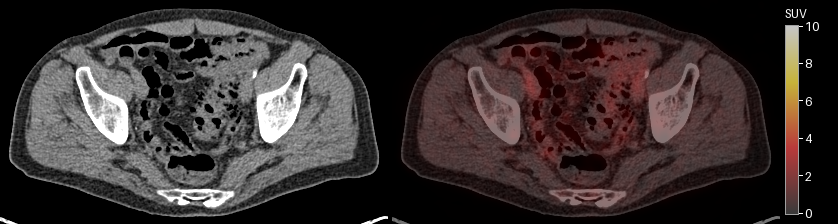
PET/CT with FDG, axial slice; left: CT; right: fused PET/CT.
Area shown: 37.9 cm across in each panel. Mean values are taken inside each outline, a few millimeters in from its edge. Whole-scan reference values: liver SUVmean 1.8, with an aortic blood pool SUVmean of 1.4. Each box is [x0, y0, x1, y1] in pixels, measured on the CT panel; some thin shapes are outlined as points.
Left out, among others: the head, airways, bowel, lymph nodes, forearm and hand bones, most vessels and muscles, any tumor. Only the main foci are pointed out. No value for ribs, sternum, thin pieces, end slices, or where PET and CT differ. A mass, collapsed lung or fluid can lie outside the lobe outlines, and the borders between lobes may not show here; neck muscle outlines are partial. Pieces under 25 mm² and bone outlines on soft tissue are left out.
Pelvis.
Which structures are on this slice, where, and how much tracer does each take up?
| Structure | Location | Uptake |
|---|---|---|
| left iliac artery | [247, 68, 257, 78] | - |
| right external iliac artery | [130, 68, 140, 79] | - |
| left external iliac vein | [239, 75, 251, 102] | - |
| right iliac vein | [135, 80, 146, 98] | - |
| left gluteus maximus | outline 349,137 352,137 351,151 345,159 295,171 254,195 243,196 244,189 259,172 280,160 | SUVmean 0.5 |
| right gluteus maximus | outline 32,134 52,145 80,149 132,172 157,196 144,198 114,182 42,164 30,151 | SUVmean 0.6 |
| left gluteus medius | [283, 68, 352, 151] | SUVmean 0.6 |
| right gluteus medius | [30, 75, 80, 145] | SUVmean 0.7 |
| left gluteus minimus | outline 313,65 319,66 322,72 322,101 308,124 297,133 289,134 306,104 | SUVmean 0.7 |
| right gluteus minimus | outline 61,69 68,69 71,74 75,101 100,136 82,130 62,108 56,93 56,77 | SUVmean 0.6 |
| left iliopsoas | [256, 43, 306, 90] | SUVmean 0.7 |
| right iliopsoas | outline 78,51 107,69 125,72 131,80 128,96 121,98 109,93 96,81 88,67 73,61 72,55 | SUVmean 0.7 |
| left ilium | [256, 63, 306, 142] | SUVmean 0.8 |
| right ilium | [76, 66, 128, 144] | SUVmean 0.7 |
| sacrum | [158, 189, 232, 207] | SUVmean 0.8 |